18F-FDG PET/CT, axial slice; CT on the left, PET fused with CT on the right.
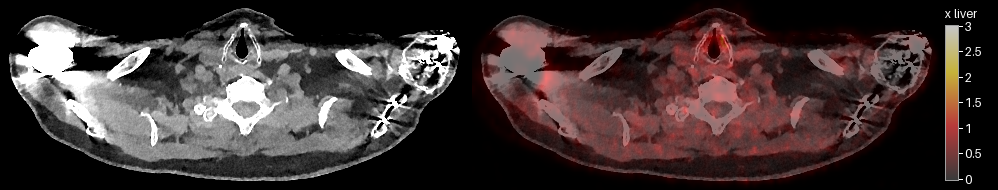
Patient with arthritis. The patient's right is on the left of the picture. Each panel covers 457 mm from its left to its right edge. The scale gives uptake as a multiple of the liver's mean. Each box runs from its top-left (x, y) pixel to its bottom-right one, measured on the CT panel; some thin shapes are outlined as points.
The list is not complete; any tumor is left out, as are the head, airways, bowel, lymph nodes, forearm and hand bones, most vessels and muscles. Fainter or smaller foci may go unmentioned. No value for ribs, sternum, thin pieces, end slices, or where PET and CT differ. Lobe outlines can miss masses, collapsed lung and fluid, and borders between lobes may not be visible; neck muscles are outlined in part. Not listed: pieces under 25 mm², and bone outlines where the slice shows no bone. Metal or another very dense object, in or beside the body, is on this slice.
The slice passes through the thoracic inlet.
Structures:
Left deep back muscles: (252, 115) to (284, 148); mean uptake 0.5 times the liver's
Right deep back muscles: (205, 120) to (238, 148); mean uptake 0.4 times the liver's
Left clavicle: (333, 48) to (372, 75); mean uptake 0.2 times the liver's
Right clavicle: outline (151, 42) (154, 43) (153, 49) (136, 67) (109, 78) (108, 74) (113, 73) (132, 51); mean uptake 0.1 times the liver's
Left humerus: (404, 40) to (446, 92); mean uptake 0.1 times the liver's
Right humerus: (25, 28) to (74, 81); mean uptake 0.2 times the liver's
Left scapula: (370, 60) to (405, 76) and (321, 100) to (335, 128) and (372, 125) to (383, 139) and (375, 50) to (386, 58)
Right scapula: outline (68, 100) (76, 100) (87, 106) (94, 121) (107, 137) (105, 141) (98, 141) (89, 135) (88, 123) (69, 109) (66, 105) and (63, 71) to (83, 85) and (147, 120) to (154, 145) and (25, 77) to (33, 85); mean uptake 0.5 times the liver's
Vertebrae (parts of three levels): (230, 77) to (262, 89) and (221, 85) to (288, 130) and (206, 97) to (216, 102) and (203, 108) to (222, 122); mean uptake 0.5 times the liver's
Right rib: (194, 104) to (203, 113)